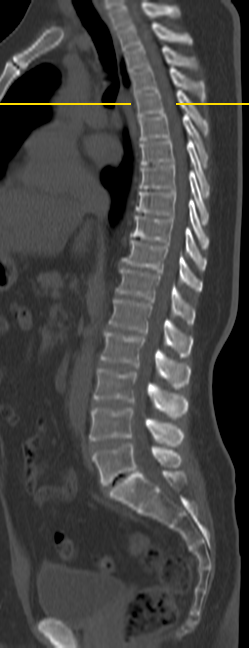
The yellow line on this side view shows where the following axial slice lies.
The line crosses the T5 vertebral body.
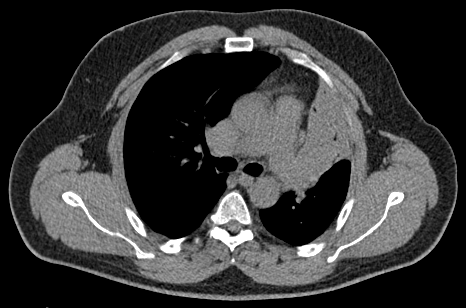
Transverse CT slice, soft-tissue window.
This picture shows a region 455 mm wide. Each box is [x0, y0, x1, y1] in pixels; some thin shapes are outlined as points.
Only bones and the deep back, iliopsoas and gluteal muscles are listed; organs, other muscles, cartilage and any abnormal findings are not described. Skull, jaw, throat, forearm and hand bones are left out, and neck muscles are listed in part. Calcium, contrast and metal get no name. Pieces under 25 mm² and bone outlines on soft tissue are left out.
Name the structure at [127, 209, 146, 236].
Right rib 4.
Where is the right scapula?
Outline 66,192 77,195 90,216 100,226 110,232 118,232 143,252 153,255 138,257 134,247 126,239 103,231 91,221 80,206 66,202 62,196.
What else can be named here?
T5: [213, 192, 249, 223] and [211, 230, 252, 249]
Right rib 3: [161, 59, 170, 68]
Part of T6: [215, 227, 227, 234]
Left scapula: outline 393,192 400,192 403,197 398,203 388,208 383,220 371,232 344,247 333,260 328,261 328,258 341,246 359,238 381,219 388,198
Left rib 3: [295, 60, 331, 85]
Right paraspinal muscles: [191, 241, 227, 266]
Left paraspinal muscles: [238, 243, 274, 268]
Sternum: [225, 37, 252, 52]
Left rib 5: [298, 244, 321, 256]
Right rib 5: [161, 238, 184, 251]
Left rib 4: [336, 201, 352, 229]